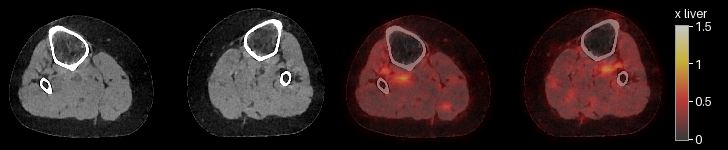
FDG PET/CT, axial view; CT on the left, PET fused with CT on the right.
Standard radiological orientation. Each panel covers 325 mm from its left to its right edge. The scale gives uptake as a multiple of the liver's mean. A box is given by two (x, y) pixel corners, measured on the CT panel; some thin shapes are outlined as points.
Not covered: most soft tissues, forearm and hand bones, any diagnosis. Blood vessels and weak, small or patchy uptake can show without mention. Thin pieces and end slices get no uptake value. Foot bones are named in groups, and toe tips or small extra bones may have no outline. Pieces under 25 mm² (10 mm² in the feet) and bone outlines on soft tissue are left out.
The slice passes through the lower legs.
On this slice:
- Left fibula: (281, 72)-(291, 86)
- Right fibula: (40, 78)-(51, 94)
- Left tibia: (244, 18)-(281, 60); mean uptake 0.1 times the liver's
- Right tibia: (49, 26)-(88, 71); mean uptake 0.1 times the liver's